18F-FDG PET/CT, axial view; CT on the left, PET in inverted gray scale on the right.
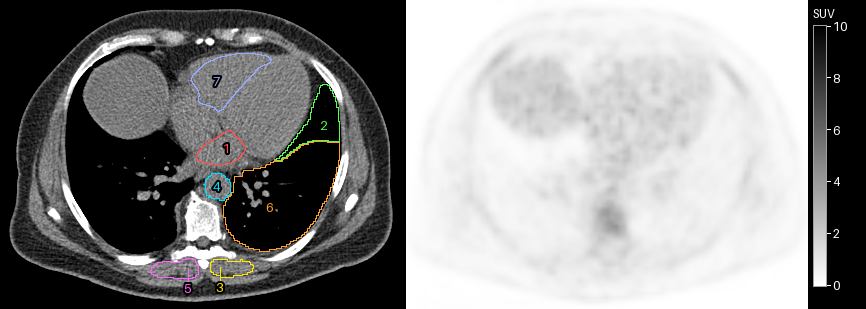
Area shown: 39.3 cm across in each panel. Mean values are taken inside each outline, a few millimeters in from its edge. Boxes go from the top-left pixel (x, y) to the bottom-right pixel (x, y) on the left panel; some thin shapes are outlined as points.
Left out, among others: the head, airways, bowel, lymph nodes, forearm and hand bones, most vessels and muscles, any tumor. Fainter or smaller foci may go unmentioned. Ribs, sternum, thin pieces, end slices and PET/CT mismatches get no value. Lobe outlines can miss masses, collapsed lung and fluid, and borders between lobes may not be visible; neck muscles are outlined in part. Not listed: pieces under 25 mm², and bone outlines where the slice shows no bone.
Level of the lung bases and upper abdomen.
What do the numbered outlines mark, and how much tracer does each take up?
1: left atrium, SUVmean about 1.7, similar to the liver
2: left upper lobe, SUVmean about 0.6, well below the liver
3: left deep back muscles, SUVmean about 0.9
4: aorta, SUVmean about 1.4, below the liver
5: right deep back muscles, SUVmean about 0.8
6: left lower lobe, SUVmean about 0.7, well below the liver
7: right ventricle, SUVmean about 1.5, below the liver
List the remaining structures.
Liver: (83, 55) to (169, 138); SUVmean about 1.8
Right lower lobe: (66, 82) to (192, 254); SUVmean about 0.4, well below the liver
Right middle lobe: (68, 96) to (81, 114) and (94, 50) to (118, 64) and (79, 68) to (90, 81)
Myocardium: outline (279, 58) (291, 59) (304, 70) (309, 81) (308, 106) (294, 136) (278, 151) (258, 157) (252, 150) (279, 135) (294, 112) (300, 94) (297, 72) (287, 65) (272, 70) (228, 124) (223, 119) (223, 111) (261, 67); SUVmean about 1.4, below the liver
Right atrium: (168, 79) to (218, 144); SUVmean about 1.6, similar to the liver
Left ventricle: (229, 66) to (299, 149); SUVmean about 1.6, similar to the liver
Left scapula: (345, 194) to (357, 211)
Right scapula: (48, 208) to (59, 220)
Vertebrae (parts of two levels): (186, 199) to (219, 240) and (171, 247) to (235, 261) and (199, 261) to (207, 268); SUVmean about 3.2
Right ribs: outline (103, 44) (108, 44) (108, 54) (94, 61) (79, 76) (73, 85) (70, 97) (66, 98) (69, 84) (80, 65) and outline (63, 184) (81, 210) (93, 237) (83, 228) (69, 206) and (119, 256) to (153, 263)
Left ribs: outline (313, 61) (326, 68) (332, 76) (341, 93) (341, 101) (337, 100) (333, 88) (317, 71) and (333, 153) to (347, 197) and (266, 232) to (312, 260)